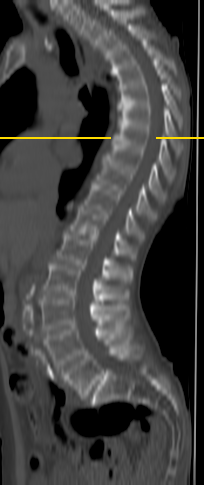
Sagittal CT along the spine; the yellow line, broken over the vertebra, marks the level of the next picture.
Level: T8.
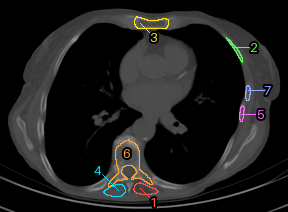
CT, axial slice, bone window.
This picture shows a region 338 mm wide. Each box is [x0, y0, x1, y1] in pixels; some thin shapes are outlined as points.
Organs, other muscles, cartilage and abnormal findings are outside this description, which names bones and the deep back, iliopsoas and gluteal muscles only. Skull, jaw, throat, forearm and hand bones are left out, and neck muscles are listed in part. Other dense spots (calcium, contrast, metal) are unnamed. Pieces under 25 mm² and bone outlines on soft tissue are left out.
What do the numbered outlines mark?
1: left deep back muscles
2: left 4th rib
3: sternum
4: right deep back muscles
5: left 6th rib
6: T8 vertebra
7: left 5th rib
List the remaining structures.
Part of T7: [127, 182, 132, 190]
Left 7th rib: [219, 140, 232, 165]
Left 8th rib: outline 143,165 148,172 160,180 179,185 180,187 169,188 155,184 144,171
Right 4th rib: [54, 35, 78, 73]
Right 5th rib: [40, 95, 45, 114]
Right 6th rib: [37, 121, 42, 141]
Right 7th rib: [41, 155, 56, 180]
Right 8th rib: [88, 167, 115, 190]
Left scapula: [223, 127, 256, 168]
Right scapula: [17, 117, 33, 149]